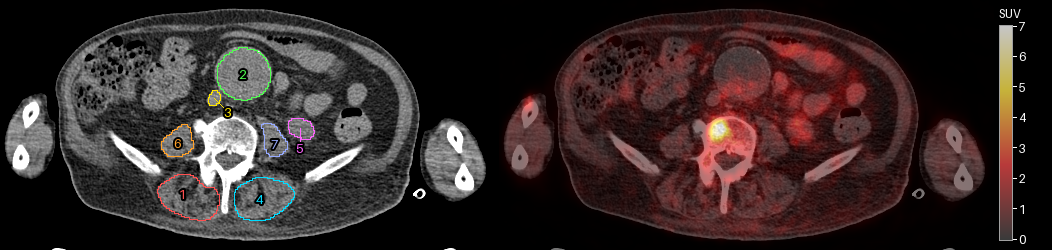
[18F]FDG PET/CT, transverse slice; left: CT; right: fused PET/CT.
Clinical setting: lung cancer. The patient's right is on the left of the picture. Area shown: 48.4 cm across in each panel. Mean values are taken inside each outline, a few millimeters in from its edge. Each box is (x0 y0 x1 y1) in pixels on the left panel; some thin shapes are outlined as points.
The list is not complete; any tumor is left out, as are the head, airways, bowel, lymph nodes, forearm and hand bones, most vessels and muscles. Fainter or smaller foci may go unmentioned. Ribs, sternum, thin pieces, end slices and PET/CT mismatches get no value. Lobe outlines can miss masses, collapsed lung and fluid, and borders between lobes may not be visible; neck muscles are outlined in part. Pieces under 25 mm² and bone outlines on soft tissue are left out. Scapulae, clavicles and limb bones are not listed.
Level of the iliac crests.
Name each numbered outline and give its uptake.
1: right deep back muscles, SUVmean 0.8
2: aorta, SUVmean 0.9
3: inferior vena cava
4: left deep back muscles, SUVmean 0.8
5: left kidney
6: right psoas, SUVmean 0.7
7: left psoas, SUVmean 0.8
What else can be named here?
Left hip bone: outline 361,144 353,159 331,173 311,182 304,179 308,172 324,161; SUVmean 1.0
Right hip bone: outline 111,132 156,164 159,173 146,173 124,156 112,140; SUVmean 0.8
Vertebrae (parts of two levels): (192 117 257 213) and (206 172 214 185); SUVmean 2.2 away from the focus
Focal uptake in the spine, at (210 120 230 140): peak above SUV 7, the top of the scale.